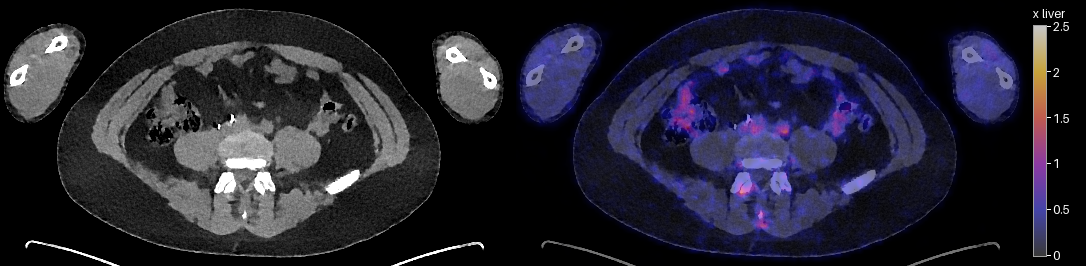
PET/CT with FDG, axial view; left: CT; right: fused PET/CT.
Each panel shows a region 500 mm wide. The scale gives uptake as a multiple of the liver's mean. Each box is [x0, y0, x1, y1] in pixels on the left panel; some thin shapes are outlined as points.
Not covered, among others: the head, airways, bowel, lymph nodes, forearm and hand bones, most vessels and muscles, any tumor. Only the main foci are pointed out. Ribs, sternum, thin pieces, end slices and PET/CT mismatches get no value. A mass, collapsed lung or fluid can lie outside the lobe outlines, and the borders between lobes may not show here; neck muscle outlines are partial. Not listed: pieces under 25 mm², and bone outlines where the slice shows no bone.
Lower abdomen, at the iliac crests.
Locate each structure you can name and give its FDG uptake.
[{"structure": "left common iliac artery", "location": "[260, 119, 273, 132]"}, {"structure": "right common iliac artery", "location": "[229, 113, 247, 124]"}, {"structure": "left common iliac vein", "location": "[237, 122, 260, 131]"}, {"structure": "right common iliac vein", "location": "[221, 122, 237, 134]"}, {"structure": "left deep back muscles", "location": "[252, 190, 319, 234]", "uptake": "mean uptake 0.2 times the liver's"}, {"structure": "right deep back muscles", "location": "[169, 187, 239, 232]", "uptake": "mean uptake 0.2 times the liver's"}, {"structure": "left psoas", "location": "[274, 129, 317, 168]", "uptake": "mean uptake 0.2 times the liver's"}, {"structure": "right psoas", "location": "[175, 130, 219, 169]", "uptake": "mean uptake 0.2 times the liver's"}, {"structure": "left ilium", "location": "[325, 167, 364, 196]"}, {"structure": "vertebrae (parts of two levels)", "location": "[215, 147, 274, 191] and [226, 183, 234, 191] and [255, 184, 263, 193]", "uptake": "mean uptake 0.5 times the liver's"}]